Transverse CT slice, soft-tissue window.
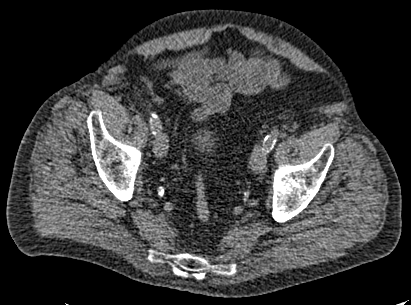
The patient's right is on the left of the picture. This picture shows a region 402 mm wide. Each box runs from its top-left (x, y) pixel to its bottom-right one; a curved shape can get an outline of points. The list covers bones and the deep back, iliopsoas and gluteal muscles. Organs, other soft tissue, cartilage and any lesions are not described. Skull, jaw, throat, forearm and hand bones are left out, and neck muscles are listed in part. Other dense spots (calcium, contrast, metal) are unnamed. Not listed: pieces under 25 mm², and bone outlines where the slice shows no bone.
Pelvis.
The left hip bone is at (273, 145) to (333, 221). Right hip bone at (88, 111) to (139, 201). Sacrum at (150, 251) to (209, 277) and (214, 265) to (235, 274). The left gluteus maximus is at (240, 228) to (369, 277). Right gluteus maximus: (34, 194) to (147, 267). The left gluteus medius is at (288, 152) to (383, 233). Right gluteus medius: (33, 117) to (110, 211). The left gluteus minimus is at outline (345, 145) (358, 152) (355, 162) (326, 202) (313, 213) (305, 214) (327, 182) (337, 154). Right gluteus minimus: outline (73, 108) (81, 111) (85, 150) (102, 187) (93, 184) (77, 164) (73, 129) (68, 119). The left iliopsoas is at (277, 123) to (336, 162). The right iliopsoas is at (90, 92) to (144, 145).